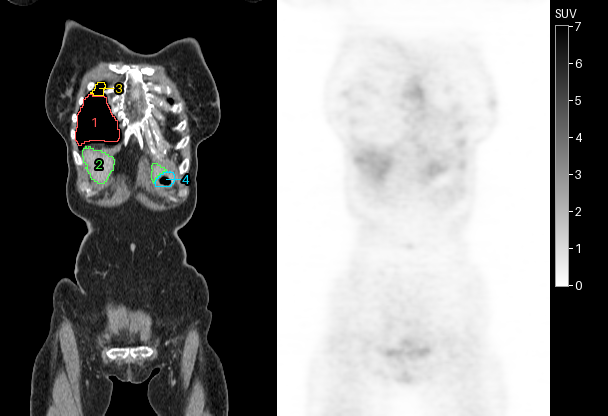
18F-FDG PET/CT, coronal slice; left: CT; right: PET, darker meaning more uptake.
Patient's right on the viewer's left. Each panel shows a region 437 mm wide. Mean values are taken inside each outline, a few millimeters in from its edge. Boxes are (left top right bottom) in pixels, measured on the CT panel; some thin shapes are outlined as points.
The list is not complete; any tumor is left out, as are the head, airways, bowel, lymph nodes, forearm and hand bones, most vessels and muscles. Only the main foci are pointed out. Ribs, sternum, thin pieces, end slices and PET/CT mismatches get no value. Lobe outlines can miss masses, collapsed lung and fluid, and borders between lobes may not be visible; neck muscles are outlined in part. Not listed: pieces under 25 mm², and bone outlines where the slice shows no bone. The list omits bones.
The plane lies in the front part of the trunk.
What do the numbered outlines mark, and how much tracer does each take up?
1: right middle lobe, SUVmean about 0.5
2: liver
3: right upper lobe
4: stomach
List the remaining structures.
Left upper lobe: (167 99 171 104)